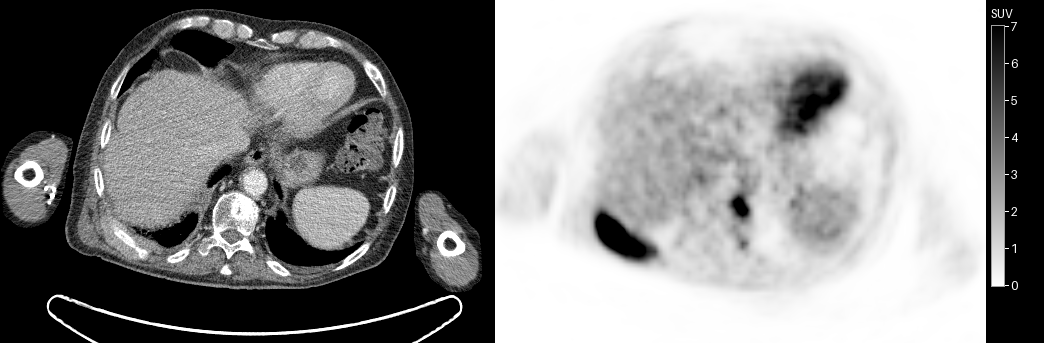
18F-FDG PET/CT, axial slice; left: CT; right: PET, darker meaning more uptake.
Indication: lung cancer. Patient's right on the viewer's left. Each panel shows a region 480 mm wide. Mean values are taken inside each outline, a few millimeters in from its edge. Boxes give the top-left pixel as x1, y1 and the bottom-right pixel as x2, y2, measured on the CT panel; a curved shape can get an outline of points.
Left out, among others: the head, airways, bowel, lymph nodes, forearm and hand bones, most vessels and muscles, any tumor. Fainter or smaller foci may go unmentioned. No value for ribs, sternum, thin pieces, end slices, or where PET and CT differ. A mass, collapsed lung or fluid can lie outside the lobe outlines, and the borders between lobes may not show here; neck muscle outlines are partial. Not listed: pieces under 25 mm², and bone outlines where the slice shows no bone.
Level of the lung bases and upper abdomen.
| Structure | Location | Uptake |
|---|---|---|
| liver | x1=104 y1=69 x2=260 y2=226 | SUVmean 2.2 |
| left lower lobe | outline 269,218 282,220 307,253 318,250 339,252 357,246 337,262 323,265 289,262 278,257 269,245 266,234 | SUVmean 0.6 |
| right lower lobe | outline 152,50 153,57 148,68 138,74 125,89 121,89 127,73 and x1=211 y1=170 x2=223 y2=185 | - |
| right middle lobe | x1=174 y1=30 x2=233 y2=64 | SUVmean 0.3 |
| spleen | x1=292 y1=186 x2=368 y2=248 | SUVmean 2.5 |
| stomach | x1=278 y1=149 x2=322 y2=186 | SUVmean 1.9 |
| myocardium | x1=283 y1=62 x2=354 y2=138 | SUVmean 5.7 |
| left ventricle | x1=318 y1=72 x2=344 y2=98 | - |
| right ventricle | x1=249 y1=59 x2=319 y2=111 | SUVmean 2.5 |
| aorta | x1=243 y1=169 x2=267 y2=195 | SUVmean 2.7 |
| inferior vena cava | x1=215 y1=132 x2=250 y2=158 | SUVmean 2.3 |
| left deep back muscles | x1=234 y1=255 x2=273 y2=278 | SUVmean 1.1 |
| right deep back muscles | x1=181 y1=250 x2=222 y2=271 | SUVmean 1.0 |
| left humerus | x1=437 y1=230 x2=464 y2=256 | SUVmean 0.5 |
| right humerus | x1=15 y1=161 x2=43 y2=187 | SUVmean 0.6 |
| sternum | x1=257 y1=39 x2=269 y2=47 | - |
| vertebrae (parts of two levels) | x1=200 y1=193 x2=257 y2=257 and x1=221 y1=266 x2=230 y2=274 | SUVmean 1.9 outside the focus |
| right ribs | x1=112 y1=70 x2=126 y2=97 and x1=101 y1=124 x2=111 y2=146 and x1=95 y1=169 x2=103 y2=194 and x1=118 y1=232 x2=144 y2=255 and x1=168 y1=250 x2=188 y2=262 | - |
| left ribs | x1=366 y1=63 x2=385 y2=95 and x1=393 y1=130 x2=401 y2=166 and x1=384 y1=187 x2=394 y2=211 and x1=338 y1=244 x2=368 y2=267 and x1=268 y1=260 x2=288 y2=274 | - |
A focus of increased uptake lies in the spine, at x1=234 y1=192 x2=254 y2=220; peak above SUV 7, the top of the scale.
There is increased uptake at x1=99 y1=209 x2=161 y2=261 (peak above SUV 7, the top of the scale).